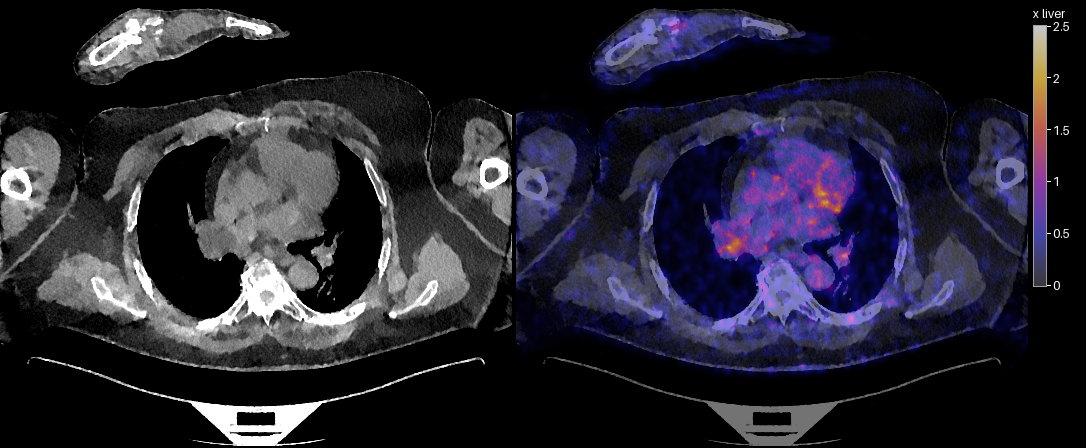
[18F]FDG PET/CT, transverse slice; CT on the left, PET fused with CT on the right.
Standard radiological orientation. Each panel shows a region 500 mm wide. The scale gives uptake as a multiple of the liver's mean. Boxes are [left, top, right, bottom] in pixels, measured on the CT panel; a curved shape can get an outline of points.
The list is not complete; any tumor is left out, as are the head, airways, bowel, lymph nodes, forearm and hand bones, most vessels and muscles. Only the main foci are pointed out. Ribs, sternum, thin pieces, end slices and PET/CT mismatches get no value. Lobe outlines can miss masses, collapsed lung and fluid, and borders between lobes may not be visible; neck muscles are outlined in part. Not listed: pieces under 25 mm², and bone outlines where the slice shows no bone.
The slice passes through the chest.
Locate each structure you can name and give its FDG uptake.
Anatomy and uptake:
Lower lobe of the left lung: [298, 258, 363, 312]; about 0.3 x liver
Lower lobe of the right lung: [190, 261, 244, 318]; about 0.2 x liver
Middle lobe of the right lung: [184, 160, 211, 223]
Upper lobe of the left lung: [316, 141, 383, 289]; about 0.2 x liver
Upper lobe of the right lung: [136, 136, 226, 314]; about 0.2 x liver
Heart muscle: [280, 151, 339, 212]; about 0.8 x liver
Left atrium: [260, 204, 302, 235]; about 0.7 x liver
Right atrium: [218, 174, 228, 193]
Left ventricle: [301, 165, 325, 199]; about 0.8 x liver
Right ventricle: [244, 134, 305, 178]; about 0.6 x liver
Aorta: [229, 173, 269, 208] and [288, 261, 318, 289]; about 0.8 x liver
Pulmonary artery: [212, 217, 254, 252]; about 1.0 x liver
Left paraspinal muscles: [272, 314, 308, 338]; about 0.4 x liver
Right paraspinal muscles: [228, 316, 262, 338]; about 0.4 x liver
Left humerus: [480, 156, 509, 188]; about 0.3 x liver
Right humerus: [1, 167, 29, 200]; about 0.2 x liver
Left scapula: outline 431,281 436,281 438,286 433,297 424,306 413,307 401,314 391,315 394,310 400,310 417,301
Right scapula: outline 93,276 102,278 116,299 142,310 145,314 138,317 123,307 98,297 93,289; about 0.3 x liver
Sternum: [237, 117, 270, 131]
Vertebrae (parts of two levels): outline 264,261 274,265 283,284 281,295 301,313 300,320 281,309 273,309 250,312 236,323 236,315 252,297 250,272 and [259, 312, 271, 326]; about 0.5 x liver
Right ribs: [127, 187, 140, 230] and [134, 260, 153, 300] and outline 243,285 248,289 248,297 229,323 220,323 207,329 198,327 200,322 227,311 242,293
Left ribs: outline 365,159 370,162 379,179 380,186 384,190 385,206 378,199 374,185 369,178 and [378, 239, 390, 276] and outline 288,288 304,305 321,314 339,313 360,304 364,307 344,323 318,324 307,320 287,298 285,290